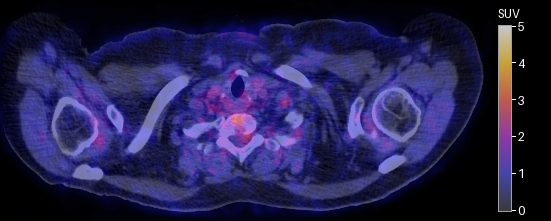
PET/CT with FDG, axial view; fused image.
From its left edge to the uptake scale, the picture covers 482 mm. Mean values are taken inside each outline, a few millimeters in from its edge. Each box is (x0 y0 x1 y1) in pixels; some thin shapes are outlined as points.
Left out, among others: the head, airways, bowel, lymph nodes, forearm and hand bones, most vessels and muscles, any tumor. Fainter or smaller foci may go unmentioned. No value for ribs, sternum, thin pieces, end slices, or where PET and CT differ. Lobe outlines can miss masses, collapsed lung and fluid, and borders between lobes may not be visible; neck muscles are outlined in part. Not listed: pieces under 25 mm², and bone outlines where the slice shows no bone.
Lower neck and top of the chest.
Left thyroid lobe at (253 80 262 97). The right thyroid lobe is at (211 82 220 94). Left deep back muscles (248 150 277 177): SUVmean 0.9. Right deep back muscles (204 150 233 177): SUVmean 1.1. Left clavicle (275 65 311 88): SUVmean 0.6. The right clavicle is at outline 182,76 188,76 188,82 160,110 144,143 136,151 127,152 127,146 139,133 160,92, SUVmean 0.7. Left humerus (372 87 420 141): SUVmean 0.6. The right humerus is at (52 97 98 155), SUVmean 0.7. Left scapula, (347 99 383 142) and (379 156 404 173), SUVmean 1.0. Right scapula, (74 164 102 179) and (107 106 122 132), SUVmean 0.7. The vertebrae (parts of two levels) are at (217 113 262 161) and (263 139 279 150) and (204 145 211 152), SUVmean 2.0. Right rib at (184 122 217 136). Left ribs: (286 113 302 127) and (274 135 294 144).